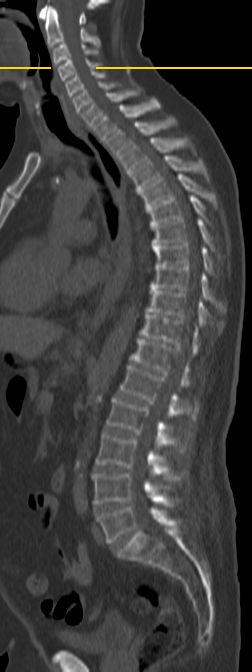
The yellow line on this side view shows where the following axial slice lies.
The line crosses the C4 vertebral body.
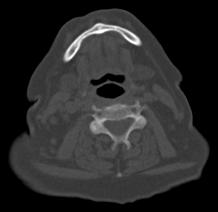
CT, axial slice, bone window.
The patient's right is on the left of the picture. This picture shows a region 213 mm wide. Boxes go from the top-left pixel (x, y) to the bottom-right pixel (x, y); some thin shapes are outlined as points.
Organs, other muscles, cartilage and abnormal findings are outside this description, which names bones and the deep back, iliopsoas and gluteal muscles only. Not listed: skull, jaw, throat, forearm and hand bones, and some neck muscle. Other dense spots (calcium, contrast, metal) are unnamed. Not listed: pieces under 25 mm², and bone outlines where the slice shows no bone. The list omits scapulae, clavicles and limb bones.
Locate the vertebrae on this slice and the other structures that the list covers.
C4 vertebra: (90, 101) to (145, 150)